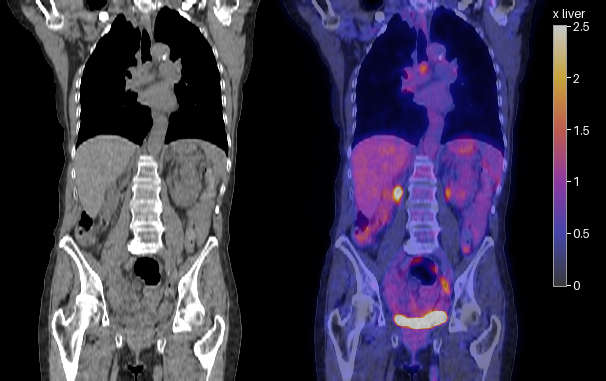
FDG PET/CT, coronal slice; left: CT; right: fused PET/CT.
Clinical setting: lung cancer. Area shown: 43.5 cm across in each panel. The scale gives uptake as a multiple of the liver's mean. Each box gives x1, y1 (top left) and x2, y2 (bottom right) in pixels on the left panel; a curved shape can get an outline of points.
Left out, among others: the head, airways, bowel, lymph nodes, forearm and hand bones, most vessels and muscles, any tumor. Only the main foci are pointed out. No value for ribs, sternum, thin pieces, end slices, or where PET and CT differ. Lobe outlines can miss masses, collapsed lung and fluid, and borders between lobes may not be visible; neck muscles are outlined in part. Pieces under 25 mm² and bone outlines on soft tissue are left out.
The plane lies in the middle of the trunk.
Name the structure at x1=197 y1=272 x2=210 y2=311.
Left gluteus minimus.
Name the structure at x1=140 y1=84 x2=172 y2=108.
Left atrium, mean uptake 0.7 times the liver's.
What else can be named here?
Left scapula: x1=214 y1=6 x2=230 y2=24 and x1=200 y1=0 x2=204 y2=5
Right humerus: x1=37 y1=0 x2=63 y2=30; mean uptake 0.2 times the liver's
Vertebrae (parts of 7 levels): x1=134 y1=0 x2=150 y2=5 and x1=140 y1=3 x2=153 y2=11 and x1=140 y1=156 x2=155 y2=168 and x1=134 y1=166 x2=159 y2=183 and x1=132 y1=184 x2=160 y2=205 and x1=130 y1=206 x2=161 y2=227 and x1=131 y1=228 x2=163 y2=246; mean uptake 0.6 times the liver's
Right femur: x1=52 y1=300 x2=98 y2=380; mean uptake 0.3 times the liver's
Left humerus: x1=215 y1=0 x2=237 y2=15; mean uptake 0.1 times the liver's
Right upper lobe: x1=80 y1=16 x2=139 y2=96; mean uptake 0.2 times the liver's
Left clavicle: x1=182 y1=0 x2=193 y2=8
Right iliac artery: x1=114 y1=265 x2=118 y2=274
Right iliopsoas: outline 126,194 128,194 128,233 124,240 122,255 113,265 113,268 109,269 105,277 98,277 96,272 90,268 85,256 92,256 93,259 102,258 105,240 109,231 116,224; mean uptake 0.4 times the liver's
Aorta: x1=148 y1=116 x2=168 y2=155 and x1=152 y1=44 x2=169 y2=58; mean uptake 0.7 times the liver's
Left iliac vein: outline 162,247 164,247 164,249 165,250 166,250 166,252 167,253 167,255 168,256 169,256 169,261 170,262 170,264 171,265 173,265 173,268 174,269 175,269 175,271 176,272 176,280 175,280 174,281 174,283 173,283 173,281 172,280 171,280 171,278 170,277 170,269 169,268 169,265 170,264 170,262 169,261 167,261 167,259 166,258 162,258 162,256 161,255 159,255 159,253 158,252 158,250 161,250 162,249
Right external iliac vein: x1=107 y1=272 x2=113 y2=283
Right inferior pubic (ischiopubic) ramus: x1=116 y1=334 x2=121 y2=346
Right gluteus medius: x1=51 y1=250 x2=69 y2=311; mean uptake 0.3 times the liver's
Right ilium and acetabulum: outline 66,234 71,237 89,268 95,272 101,281 102,296 109,324 102,324 102,315 94,305 86,305 85,302 77,299 81,293 80,272 77,262 69,255 66,249 59,246 60,240; mean uptake 0.5 times the liver's
Left inferior pubic (ischiopubic) ramus and ischium: x1=156 y1=337 x2=165 y2=352
Right iliac vein: x1=122 y1=250 x2=128 y2=258
Right clavicle: x1=99 y1=12 x2=107 y2=21
Right ribs: x1=102 y1=25 x2=109 y2=36 and x1=90 y1=44 x2=94 y2=52 and x1=80 y1=66 x2=83 y2=71 and x1=76 y1=81 x2=79 y2=86 and x1=75 y1=94 x2=79 y2=102 and x1=77 y1=109 x2=79 y2=118 and x1=76 y1=122 x2=79 y2=133 and x1=72 y1=147 x2=74 y2=158 and x1=72 y1=169 x2=74 y2=177 and x1=74 y1=190 x2=76 y2=196
Right kidney: x1=107 y1=184 x2=115 y2=199
Urinary bladder: x1=117 y1=315 x2=161 y2=324; peak above 2.5 times the liver's mean, the top of the scale
Spleen: x1=202 y1=141 x2=225 y2=174; mean uptake 0.8 times the liver's
Right gluteus minimus: x1=64 y1=259 x2=80 y2=308
Left kidney: x1=177 y1=166 x2=201 y2=205
Sacrum: x1=133 y1=247 x2=154 y2=255
Liver: x1=76 y1=137 x2=135 y2=218; here 1.1 times the whole liver's mean
Left ilium and acetabulum: outline 209,237 215,237 217,240 216,246 212,246 207,255 204,256 196,275 196,293 203,311 195,311 194,314 188,315 189,330 177,330 174,333 173,322 178,305 178,287 181,278 184,278 187,272 193,268 194,262 197,261 200,253 205,249; mean uptake 0.4 times the liver's
Left femur: x1=194 y1=315 x2=224 y2=380 and x1=184 y1=306 x2=203 y2=327; mean uptake 0.2 times the liver's
Stomach: x1=170 y1=141 x2=196 y2=152; mean uptake 1.0 times the liver's
Left upper lobe: x1=154 y1=9 x2=219 y2=99; mean uptake 0.2 times the liver's
Pulmonary artery: x1=129 y1=72 x2=153 y2=86 and x1=160 y1=62 x2=173 y2=74; mean uptake 0.6 times the liver's
Pancreas: x1=186 y1=156 x2=198 y2=165
Right middle lobe: x1=80 y1=84 x2=129 y2=99
Left lower lobe: x1=165 y1=94 x2=226 y2=152; mean uptake 0.3 times the liver's
Left iliopsoas: outline 162,187 165,187 169,205 180,222 182,234 180,261 183,265 189,256 199,253 198,258 183,277 178,277 177,265 173,264 167,252; mean uptake 0.3 times the liver's
Left gluteus medius: x1=203 y1=247 x2=225 y2=314; mean uptake 0.3 times the liver's
Left ribs: x1=156 y1=3 x2=160 y2=5 and x1=179 y1=9 x2=189 y2=21 and x1=200 y1=28 x2=206 y2=36 and x1=213 y1=50 x2=217 y2=58 and x1=218 y1=66 x2=221 y2=71 and x1=221 y1=81 x2=223 y2=90 and x1=222 y1=97 x2=225 y2=105 and x1=223 y1=116 x2=226 y2=124 and x1=227 y1=134 x2=230 y2=146 and x1=227 y1=159 x2=229 y2=171 and x1=222 y1=184 x2=223 y2=193
Right lower lobe: x1=76 y1=94 x2=152 y2=146; mean uptake 0.3 times the liver's
On PET there is increased uptake at x1=118 y1=312 x2=170 y2=327, in or next to the urinary bladder (peak above 2.5 times the liver's mean, the top of the scale). Increased uptake in or close to the right kidney lies at x1=118 y1=187 x2=125 y2=199; peak above 2.5 times the liver's mean, the top of the scale.
There is a focus of increased uptake in the chest, near the midline, next to the pulmonary artery (peak uptake 1.6 times the liver's mean), at x1=145 y1=66 x2=150 y2=71.